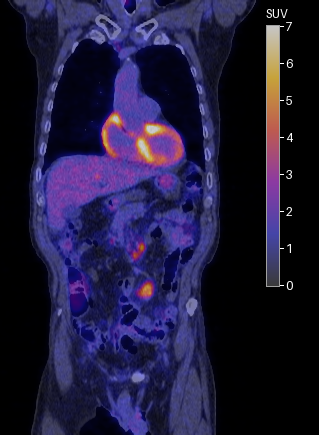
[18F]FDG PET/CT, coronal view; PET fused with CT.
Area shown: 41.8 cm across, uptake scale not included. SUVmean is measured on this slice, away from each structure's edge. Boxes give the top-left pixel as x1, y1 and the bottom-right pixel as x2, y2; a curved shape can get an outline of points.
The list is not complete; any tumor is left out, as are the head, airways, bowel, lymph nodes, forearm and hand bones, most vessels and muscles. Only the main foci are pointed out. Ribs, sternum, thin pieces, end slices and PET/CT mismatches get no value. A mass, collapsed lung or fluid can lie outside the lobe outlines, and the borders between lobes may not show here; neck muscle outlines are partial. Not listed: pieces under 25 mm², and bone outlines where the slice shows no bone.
The plane lies in the front part of the trunk.
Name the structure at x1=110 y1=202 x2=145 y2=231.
Pancreas, SUVmean 1.3.
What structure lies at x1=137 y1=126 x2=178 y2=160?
Left ventricle, SUVmean 2.6.
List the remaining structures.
Portal and splenic vein: x1=102 y1=182 x2=104 y2=185
Left lower lobe: x1=187 y1=144 x2=204 y2=166
Right upper lobe: x1=51 y1=39 x2=117 y2=117; SUVmean 0.3
Aorta: x1=113 y1=62 x2=139 y2=130; SUVmean 1.8
Right clavicle: x1=96 y1=15 x2=119 y2=38; SUVmean 0.7
Right ribs: x1=86 y1=30 x2=103 y2=42 and x1=71 y1=43 x2=77 y2=51 and x1=57 y1=64 x2=62 y2=74 and x1=52 y1=82 x2=56 y2=91 and x1=48 y1=101 x2=52 y2=110 and x1=45 y1=122 x2=49 y2=132 and x1=41 y1=142 x2=45 y2=153 and x1=36 y1=167 x2=40 y2=179 and x1=36 y1=191 x2=42 y2=203
Left thyroid lobe: x1=133 y1=7 x2=139 y2=20 and x1=128 y1=17 x2=130 y2=27
Left external iliac or femoral artery: x1=163 y1=352 x2=167 y2=366
Left iliopsoas: x1=175 y1=317 x2=190 y2=359; SUVmean 0.9
Right ilium: x1=57 y1=307 x2=60 y2=316
Right atrium: x1=100 y1=114 x2=127 y2=156; SUVmean 3.1
Pulmonary artery: x1=137 y1=96 x2=159 y2=121; SUVmean 1.5
Left pubic bone near the pubic tubercle: x1=132 y1=371 x2=144 y2=381
Right lower lobe: outline 75,141 101,142 103,144 103,153 64,153 63,155 54,156 43,170 45,152 54,150 61,144; SUVmean 0.4
Right external iliac or femoral artery: x1=82 y1=356 x2=84 y2=363
Stomach: x1=154 y1=172 x2=180 y2=196 and x1=112 y1=189 x2=145 y2=205; SUVmean 1.9
Left clavicle: x1=136 y1=19 x2=156 y2=40; SUVmean 0.8
Left ribs: x1=154 y1=34 x2=168 y2=44 and x1=176 y1=45 x2=183 y2=53 and x1=191 y1=67 x2=195 y2=76 and x1=196 y1=84 x2=201 y2=93 and x1=199 y1=103 x2=203 y2=113 and x1=203 y1=126 x2=207 y2=136 and x1=205 y1=148 x2=209 y2=160 and x1=207 y1=171 x2=211 y2=186 and x1=208 y1=197 x2=211 y2=203
Gallbladder: x1=61 y1=204 x2=81 y2=216; SUVmean 1.4
Liver: x1=45 y1=156 x2=160 y2=233; SUVmean 2.1
Right thyroid lobe: x1=120 y1=6 x2=127 y2=27
Left ilium: x1=186 y1=296 x2=197 y2=316
Myocardium: outline 149,122 166,124 174,127 180,133 183,139 184,151 183,156 174,166 152,164 142,155 137,135 138,137 145,137 150,153 160,161 173,161 179,155 179,141 174,133 166,128 149,132 146,128 146,124; SUVmean 5.5
Right iliopsoas: x1=60 y1=336 x2=70 y2=355
Right middle lobe: x1=46 y1=111 x2=109 y2=151; SUVmean 0.4
Left upper lobe: x1=137 y1=45 x2=202 y2=151; SUVmean 0.3
Right ventricle: x1=121 y1=135 x2=145 y2=160; SUVmean 2.6
There is also increased uptake at x1=140 y1=283 x2=151 y2=295 and x1=139 y1=244 x2=143 y2=250 (highest among them: peak SUV 5.4 in this picture), outside the named organs.